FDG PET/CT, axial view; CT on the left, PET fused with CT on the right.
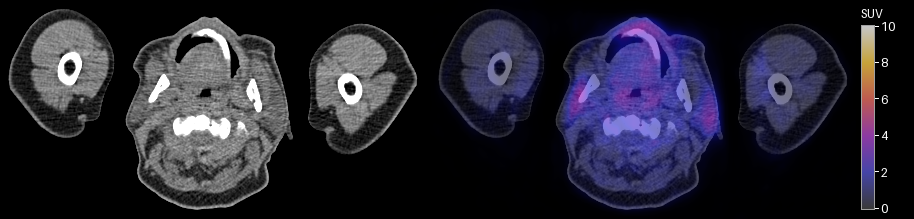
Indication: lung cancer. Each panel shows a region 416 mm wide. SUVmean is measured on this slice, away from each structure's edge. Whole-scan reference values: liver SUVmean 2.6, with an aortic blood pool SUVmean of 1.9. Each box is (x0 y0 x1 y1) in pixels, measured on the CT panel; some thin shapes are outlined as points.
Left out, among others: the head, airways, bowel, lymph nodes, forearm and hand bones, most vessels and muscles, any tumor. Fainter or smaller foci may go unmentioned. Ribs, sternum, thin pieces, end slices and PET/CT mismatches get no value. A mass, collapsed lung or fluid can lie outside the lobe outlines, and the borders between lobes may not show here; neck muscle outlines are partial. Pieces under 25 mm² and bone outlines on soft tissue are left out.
Level of the upper cervical spine.
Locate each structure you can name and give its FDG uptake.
[{"structure": "left humerus", "location": "(338 73 361 104)", "uptake": "SUVmean 0.5"}, {"structure": "right humerus", "location": "(58 51 81 85)", "uptake": "SUVmean 0.7"}, {"structure": "cervical vertebrae (parts of two levels)", "location": "(184 115 216 133) and (174 118 178 133) and (220 118 229 137) and (237 123 246 131)"}]
Focal uptake at the level of the upper neck, far right of the midline, at (146 88 152 100): peak SUV 4.1 in this picture. Focal uptake at the level of the upper neck, over 4 cm in front of the spine, near the midline, at (200 23 217 32): peak SUV 4.0 in this picture.